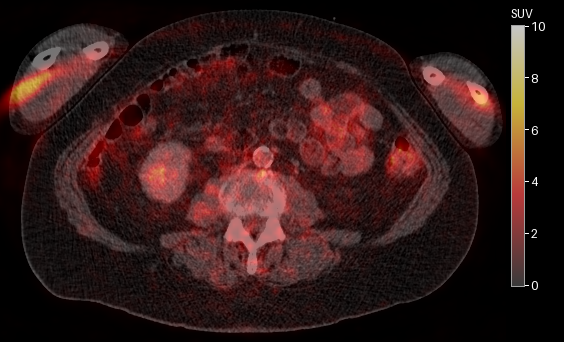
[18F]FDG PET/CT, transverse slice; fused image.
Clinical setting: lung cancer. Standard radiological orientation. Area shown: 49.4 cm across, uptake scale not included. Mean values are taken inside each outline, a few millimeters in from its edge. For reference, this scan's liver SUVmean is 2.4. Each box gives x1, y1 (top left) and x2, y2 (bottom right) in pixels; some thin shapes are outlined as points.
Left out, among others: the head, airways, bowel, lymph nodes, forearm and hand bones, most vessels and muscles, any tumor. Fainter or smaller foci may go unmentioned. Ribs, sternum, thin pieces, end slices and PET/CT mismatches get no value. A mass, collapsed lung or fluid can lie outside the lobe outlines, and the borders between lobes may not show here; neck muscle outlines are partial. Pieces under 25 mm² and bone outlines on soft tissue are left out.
Abdomen.
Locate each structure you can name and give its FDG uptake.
The right kidney is at x1=138 y1=141 x2=190 y2=202, SUVmean 2.5, similar to the liver. The aorta is at x1=252 y1=146 x2=273 y2=166, SUVmean 2.9, above the liver. Left deep back muscles x1=262 y1=237 x2=333 y2=283: SUVmean 1.1. Right deep back muscles, x1=177 y1=240 x2=244 y2=285, SUVmean 1.1. The left psoas is at x1=285 y1=178 x2=319 y2=223, SUVmean 1.5. The right psoas is at x1=188 y1=180 x2=219 y2=225, SUVmean 2.4. Vertebrae (parts of two levels), outline 260,178 284,189 284,205 276,214 284,239 280,239 271,228 266,228 267,214 237,214 226,208 231,198 234,206 270,200 271,186 258,182 and x1=223 y1=218 x2=241 y2=239 and outline 237,227 242,227 254,244 265,229 276,235 276,239 268,240 254,249 256,268 253,273 249,273 246,267 249,249 242,240 232,239 232,232, SUVmean 2.1.
Increased uptake in or close to the right kidney lies at x1=149 y1=167 x2=164 y2=183; peak SUV 5.3 in this picture.
A focus of increased uptake lies in or next to an elbow, forearm or hand, at x1=9 y1=71 x2=53 y2=103; peak SUV 6.6 in this picture. Focal uptake in or next to an elbow, forearm or hand, at x1=471 y1=91 x2=489 y2=107: peak SUV 5.5 in this picture.
There is increased uptake outside the named organs at x1=390 y1=156 x2=394 y2=164 and x1=407 y1=152 x2=412 y2=158 (highest among them: peak SUV 4.9 in this picture).